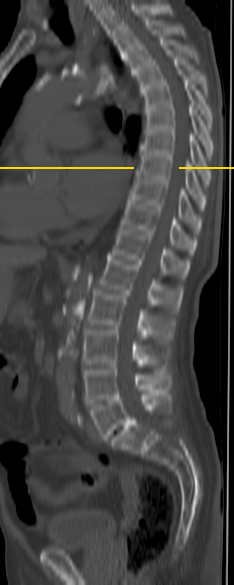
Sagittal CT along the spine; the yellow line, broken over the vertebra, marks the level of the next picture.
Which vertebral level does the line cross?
The slice is at T9.
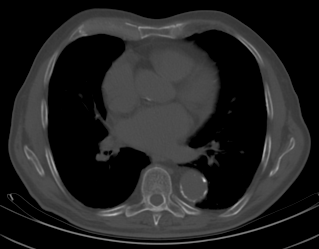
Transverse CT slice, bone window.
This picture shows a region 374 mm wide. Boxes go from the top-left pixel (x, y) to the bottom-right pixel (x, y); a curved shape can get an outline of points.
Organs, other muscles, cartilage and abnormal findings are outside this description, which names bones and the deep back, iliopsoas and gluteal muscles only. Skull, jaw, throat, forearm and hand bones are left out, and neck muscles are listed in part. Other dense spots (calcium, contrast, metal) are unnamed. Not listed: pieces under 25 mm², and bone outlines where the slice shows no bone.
The part of T8 is at (153, 214) to (160, 224). The T9 vertebra is at (126, 167) to (183, 216). The left 5th rib is at (238, 36) to (263, 65). The left 6th rib is at (265, 89) to (272, 119). Left 7th rib at (262, 137) to (270, 170). Left 8th rib: (219, 195) to (248, 217). Left 9th rib at (173, 196) to (200, 214). The right 5th rib is at (70, 28) to (83, 39). Right 6th rib at (44, 53) to (56, 84). Right 7th rib: (41, 101) to (47, 128). Right 8th rib: (46, 150) to (63, 192). Right 9th rib at (97, 206) to (128, 215). Sternum at (137, 25) to (175, 37). Left scapula: (270, 138) to (294, 175). Right scapula: (25, 147) to (43, 175). The left deep back muscles are at (161, 214) to (203, 228). Right deep back muscles: (119, 213) to (152, 225).